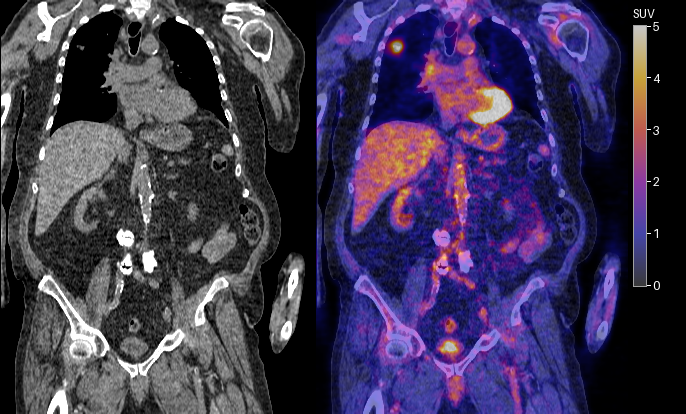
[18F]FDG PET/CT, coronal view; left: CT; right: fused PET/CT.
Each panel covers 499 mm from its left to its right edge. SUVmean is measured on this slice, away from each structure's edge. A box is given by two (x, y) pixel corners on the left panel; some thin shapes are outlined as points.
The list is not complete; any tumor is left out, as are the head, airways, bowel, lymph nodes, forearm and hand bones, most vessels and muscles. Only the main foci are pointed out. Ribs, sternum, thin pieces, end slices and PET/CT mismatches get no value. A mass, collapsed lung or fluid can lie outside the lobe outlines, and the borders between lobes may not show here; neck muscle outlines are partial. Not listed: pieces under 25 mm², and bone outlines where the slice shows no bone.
The plane lies in the middle of the trunk.
The left adrenal gland is at (163, 170)-(174, 179). Right adrenal gland at (106, 159)-(117, 177). The urinary bladder is at (120, 335)-(147, 357), peak over SUV 5, where the scale ends. Left kidney: (186, 202)-(196, 220). Right kidney, (74, 185)-(106, 231), SUVmean about 2.5. Liver (35, 122)-(117, 233): SUVmean about 2.8. Right lower lobe (51, 97)-(115, 132): SUVmean about 0.6. Right middle lobe, (60, 81)-(111, 102), SUVmean about 0.6. Left upper lobe, (159, 21)-(226, 125), SUVmean about 0.6. Right upper lobe (62, 13)-(121, 89): SUVmean about 0.7. The pancreas is at (178, 157)-(190, 164). Spleen (221, 144)-(232, 154): SUVmean about 2.2. The stomach is at (146, 124)-(191, 151), SUVmean about 2.1. The myocardium is at outline (166, 86) (181, 86) (189, 92) (194, 101) (194, 111) (180, 121) (160, 123) (155, 119) (155, 116) (174, 116) (185, 110) (185, 99) (179, 93) (164, 91), over SUV 5, where the scale ends. The left atrium is at (121, 82)-(161, 113), SUVmean about 2.6. The right atrium is at (126, 111)-(135, 117). The left ventricle is at (155, 92)-(185, 115), SUVmean about 4.3. Aorta, (135, 159)-(152, 222) and (141, 39)-(157, 53), SUVmean about 2.8. Left iliac artery: (149, 279)-(158, 287) and (165, 305)-(170, 314). The right iliac artery is at (110, 281)-(121, 308). Left iliac vein at (133, 270)-(146, 282) and (162, 311)-(170, 321). Right iliac vein: (115, 270)-(121, 284) and (103, 302)-(111, 316). Inferior vena cava, (117, 133)-(128, 160) and (124, 112)-(142, 128), SUVmean about 1.9. The portal and splenic vein is at (168, 159)-(174, 166). Pulmonary artery, (110, 56)-(160, 81), SUVmean about 2.2. The right gluteus medius is at (34, 305)-(50, 342), SUVmean about 1.2. Left gluteus minimus at (213, 292)-(220, 299). The right gluteus minimus is at (49, 296)-(64, 340), SUVmean about 1.0. The left iliopsoas is at (171, 279)-(212, 366), SUVmean about 1.1. Right iliopsoas (61, 259)-(109, 327) and (68, 371)-(73, 383): SUVmean about 1.0. Left hip bone outline (177, 328) (180, 328) (184, 333) (184, 338) (172, 349) (163, 349) (148, 367) (145, 376) (141, 376) (140, 363) (145, 362) (154, 353) (167, 333) (174, 332): SUVmean about 1.5. The left ilium is at outline (221, 275) (226, 279) (227, 286) (220, 287) (211, 299) (204, 303) (204, 321) (199, 325) (195, 325) (194, 318) (197, 305) (211, 291) (214, 279), SUVmean about 1.2. Right ilium and acetabulum, outline (45, 274) (52, 277) (60, 288) (62, 295) (81, 319) (88, 326) (101, 333) (107, 343) (107, 353) (94, 355) (94, 352) (84, 342) (71, 338) (70, 322) (60, 303) (50, 293) (38, 287), SUVmean about 1.6. The right pubic bone is at (119, 360)-(137, 377), SUVmean about 1.9. The left clavicle is at (226, 2)-(250, 10), SUVmean about 1.3. Right femur (69, 339)-(91, 359) and (47, 380)-(67, 413): SUVmean about 0.9. The left humerus is at (239, 19)-(271, 61), SUVmean about 0.8. Right humerus (1, 92)-(9, 123): SUVmean about 0.8. The left scapula is at (222, 11)-(242, 31) and (250, 6)-(263, 18), SUVmean about 1.4. The right scapula is at outline (40, 2) (45, 2) (47, 12) (52, 19) (67, 13) (74, 6) (77, 6) (66, 16) (53, 22) (48, 40) (38, 40) (37, 38) (45, 27) (38, 16) (38, 4), SUVmean about 1.1. Vertebrae (parts of three levels) (118, 0)-(125, 3) and (129, 0)-(150, 8) and (131, 9)-(145, 20) and (126, 255)-(129, 259): SUVmean about 1.9. Right ribs at (99, 4)-(112, 10) and (80, 17)-(87, 23) and (68, 28)-(75, 35) and (62, 41)-(68, 50) and (59, 56)-(64, 65) and (56, 73)-(61, 81) and (53, 94)-(59, 104) and (47, 116)-(52, 128) and (39, 146)-(43, 158) and (33, 182)-(36, 192). Left ribs at (175, 17)-(187, 23) and (196, 28)-(203, 35) and (206, 41)-(213, 48) and (213, 56)-(219, 65) and (218, 75)-(223, 81) and (220, 90)-(226, 100) and (224, 109)-(231, 121) and (232, 133)-(237, 145) and (235, 163)-(240, 175) and (243, 189)-(248, 196).
Increased uptake in or close to the urinary bladder lies at (125, 343)-(140, 351); peak over SUV 5, where the scale ends. Increased uptake in or close to the right kidney lies at (87, 191)-(90, 192); peak SUV 4.3 in this picture.
Focal uptake in the right lung field, in or next to the right upper lobe, at (75, 41)-(86, 51): peak over SUV 5, where the scale ends. Focal uptake in the chest, right of the midline, next to the pulmonary artery, at (112, 66)-(115, 72): peak SUV 4.4 in this picture.